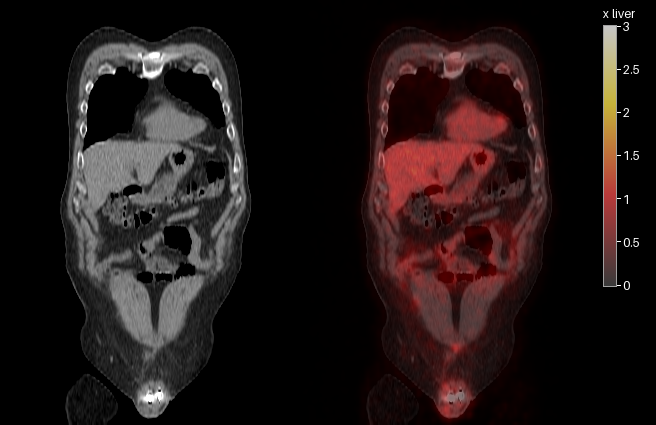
PET/CT with FDG, coronal slice; left: CT; right: fused PET/CT.
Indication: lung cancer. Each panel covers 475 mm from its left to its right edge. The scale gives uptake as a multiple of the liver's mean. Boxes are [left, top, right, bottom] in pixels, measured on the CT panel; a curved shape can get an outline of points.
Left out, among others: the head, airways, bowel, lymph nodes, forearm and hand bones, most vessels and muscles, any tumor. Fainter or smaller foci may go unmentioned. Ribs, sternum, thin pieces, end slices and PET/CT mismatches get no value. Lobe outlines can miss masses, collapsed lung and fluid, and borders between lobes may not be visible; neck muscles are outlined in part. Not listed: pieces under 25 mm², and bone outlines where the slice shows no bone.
The plane lies in the front part of the trunk.
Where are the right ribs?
At [99, 66, 111, 74] and [86, 81, 92, 93] and [81, 103, 86, 111] and [80, 125, 86, 136] and [78, 153, 82, 168].
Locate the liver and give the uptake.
At [83, 141, 177, 208]; here 0.9 times the whole liver's mean.
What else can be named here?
Stomach: outline 177,147 185,147 186,150 191,150 194,161 186,174 183,174 176,181 174,193 165,196 164,202 137,202 135,194 138,194 139,191 142,191 143,194 148,194 155,181 158,181 162,175 173,174 169,153 170,150 176,150; mean uptake 0.7 times the liver's
Left ribs: [213, 81, 221, 90] and [222, 103, 229, 115] and [227, 125, 234, 136] and [234, 156, 240, 168]
Right middle lobe: [85, 100, 136, 146]; mean uptake 0.2 times the liver's
Right upper lobe: [89, 69, 146, 108]; mean uptake 0.2 times the liver's
Myocardium: [192, 119, 205, 130]
Right ventricle: [145, 100, 194, 143]; mean uptake 0.8 times the liver's
Sternum: [142, 53, 163, 77]
Left upper lobe: [165, 72, 223, 124]; mean uptake 0.2 times the liver's